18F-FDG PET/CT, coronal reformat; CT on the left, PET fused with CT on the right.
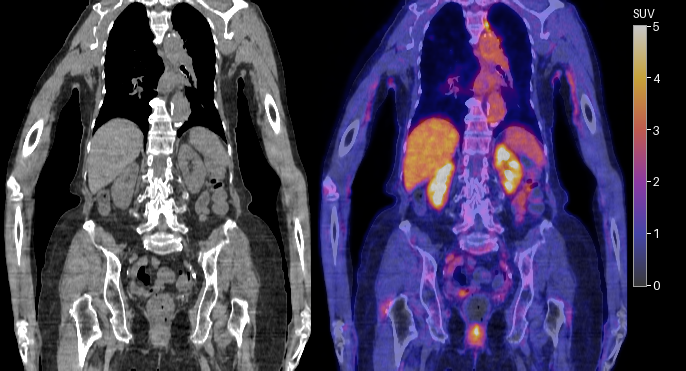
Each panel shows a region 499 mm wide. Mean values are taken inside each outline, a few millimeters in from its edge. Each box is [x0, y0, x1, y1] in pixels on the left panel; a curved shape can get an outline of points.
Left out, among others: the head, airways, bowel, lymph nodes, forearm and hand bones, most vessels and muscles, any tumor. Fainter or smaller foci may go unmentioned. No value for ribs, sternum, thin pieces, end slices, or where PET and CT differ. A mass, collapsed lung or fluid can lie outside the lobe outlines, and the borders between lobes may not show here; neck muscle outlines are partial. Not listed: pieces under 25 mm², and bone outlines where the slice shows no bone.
The plane lies in the middle of the trunk.
[{"structure": "left kidney", "location": "[178, 144, 205, 192]", "uptake": "above SUV 5, the top of the scale"}, {"structure": "right kidney", "location": "[110, 162, 138, 208]", "uptake": "above SUV 5, the top of the scale"}, {"structure": "liver", "location": "[88, 118, 142, 192]", "uptake": "SUVmean 3.4"}, {"structure": "left lower lobe", "location": "[177, 69, 225, 140]", "uptake": "SUVmean 1.0, well below the liver"}, {"structure": "right lower lobe", "location": "[94, 46, 163, 141]", "uptake": "SUVmean 0.9, well below the liver"}, {"structure": "left upper lobe", "location": "[171, 4, 215, 75]", "uptake": "SUVmean 0.6, well below the liver"}, {"structure": "right upper lobe", "location": "[105, 4, 153, 75]", "uptake": "SUVmean 0.5, well below the liver"}, {"structure": "spleen", "location": "[188, 127, 227, 166]", "uptake": "SUVmean 2.6, below the liver"}, {"structure": "aorta", "location": "[171, 91, 190, 126] and [163, 33, 182, 66]", "uptake": "SUVmean 2.8, below the liver"}, {"structure": "pulmonary artery", "location": "[179, 55, 191, 68]"}, {"structure": "left gluteus maximus", "location": "[239, 278, 256, 298]"}, {"structure": "left gluteus medius", "location": "[219, 229, 252, 294]", "uptake": "SUVmean 0.9"}, {"structure": "right gluteus medius", "location": "[62, 229, 98, 301]", "uptake": "SUVmean 0.9"}, {"structure": "right gluteus minimus", "location": "[96, 264, 104, 294]"}, {"structure": "left iliacus", "location": "[204, 230, 221, 247]"}, {"structure": "right iliacus", "location": "[95, 229, 121, 254]", "uptake": "SUVmean 1.0"}, {"structure": "left ilium and ischium", "location": "outline 227,220 234,222 235,228 232,230 229,242 218,251 215,258 217,298 209,313 209,330 201,344 193,344 190,336 196,328 197,311 205,289 205,274 202,268 203,255 206,251 217,246 224,238 223,230", "uptake": "SUVmean 1.2"}, {"structure": "right ilium, acetabulum and ischium", "location": "outline 85,222 92,223 95,242 111,251 119,262 117,286 123,304 125,328 131,336 128,342 115,337 110,323 112,313 106,307 103,296 107,258 100,249 93,245 86,230 83,229 83,223", "uptake": "SUVmean 1.2"}, {"structure": "sacrum", "location": "[143, 237, 181, 254]", "uptake": "SUVmean 1.6"}, {"structure": "left femur", "location": "[228, 299, 248, 345]", "uptake": "SUVmean 0.5"}, {"structure": "right femur", "location": "[70, 295, 100, 368]", "uptake": "SUVmean 0.5"}, {"structure": "left humerus", "location": "[264, 95, 279, 133]", "uptake": "SUVmean 0.5"}, {"structure": "right humerus", "location": "[23, 120, 42, 157] and [7, 176, 18, 192]", "uptake": "SUVmean 0.7"}, {"structure": "left scapula", "location": "outline 198,0 210,9 219,12 228,11 233,4 233,0 241,0 245,4 243,8 235,11 226,23 226,31 232,33 231,38 224,38 224,19 217,13 205,8", "uptake": "SUVmean 1.0"}, {"structure": "right scapula", "location": "outline 120,0 119,6 117,6 113,10 107,11 100,19 98,24 100,16 94,10 94,5 98,4 100,10 103,12 107,11 108,9 112,9 115,5 119,3 and [91, 28, 96, 48]"}, {"structure": "vertebrae (parts of 12 levels)", "location": "[138, 0, 156, 6] and [160, 0, 179, 6] and [150, 12, 167, 27] and [152, 28, 165, 41] and [158, 102, 162, 103] and [149, 104, 168, 117] and [149, 120, 174, 134] and [147, 137, 173, 154] and [147, 155, 151, 164] and [166, 158, 171, 166] and [142, 169, 172, 198] and [177, 178, 179, 182] and [168, 185, 171, 192] and [137, 186, 149, 201] and [150, 193, 169, 212] and [182, 193, 187, 198] and outline 170,199 173,199 176,207 184,206 184,210 182,212 174,212 173,210 170,219 166,219 166,216 160,212 156,221 153,221 148,215 143,215 146,202 148,202 151,212 156,213 160,207 163,211 168,211 and [133, 213, 137, 215] and [167, 215, 187, 233] and outline 148,216 152,222 156,222 155,224 150,229 146,229 145,231 138,233 136,229 140,225 144,225 147,222 and [152, 232, 170, 236]", "uptake": "SUVmean 1.7"}, {"structure": "right ribs", "location": "[147, 11, 148, 17] and [107, 23, 112, 32] and [102, 42, 105, 50] and [101, 58, 103, 64] and [102, 72, 104, 78] and [102, 86, 104, 94] and [99, 100, 101, 108] and [91, 120, 93, 127] and [87, 142, 89, 152] and [83, 172, 85, 178]"}, {"structure": "left ribs", "location": "[185, 0, 193, 4] and [168, 12, 170, 17] and [208, 19, 212, 29] and [213, 37, 216, 43] and [215, 51, 218, 57] and [215, 65, 217, 73] and [213, 83, 215, 90] and [214, 100, 217, 108] and [222, 123, 224, 129] and [228, 146, 230, 154] and [230, 174, 231, 182]"}]
Increased uptake in or close to the left kidney lies at [182, 148, 192, 161], [188, 171, 196, 180] and [193, 162, 201, 168]; highest among them: peak above SUV 5, the top of the scale. On PET there is increased uptake at [115, 164, 134, 203], in or next to the right kidney (peak above SUV 5, the top of the scale).